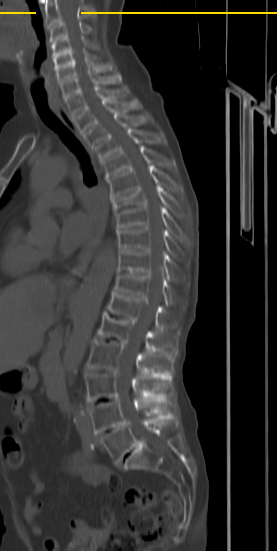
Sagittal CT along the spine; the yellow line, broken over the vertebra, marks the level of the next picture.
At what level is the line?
The slice is at C2.
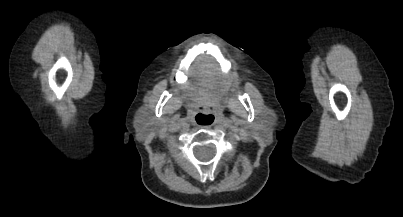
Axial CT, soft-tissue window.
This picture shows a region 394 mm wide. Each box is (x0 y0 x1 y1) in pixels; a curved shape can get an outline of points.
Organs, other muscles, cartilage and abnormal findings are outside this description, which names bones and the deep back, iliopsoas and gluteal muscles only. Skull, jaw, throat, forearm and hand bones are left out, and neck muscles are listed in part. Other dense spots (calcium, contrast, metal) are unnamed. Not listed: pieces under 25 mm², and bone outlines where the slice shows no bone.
[{"structure": "C2", "location": "(180 129 223 181)"}, {"structure": "left humerus", "location": "(329 83 350 119)"}, {"structure": "right humerus", "location": "(49 55 71 97)"}]